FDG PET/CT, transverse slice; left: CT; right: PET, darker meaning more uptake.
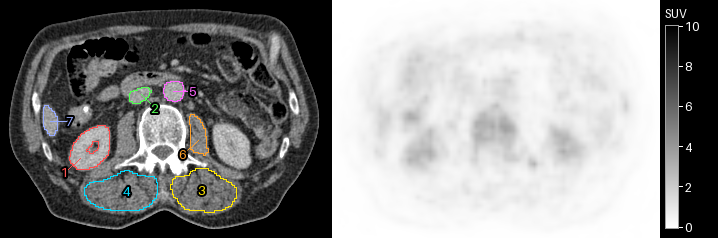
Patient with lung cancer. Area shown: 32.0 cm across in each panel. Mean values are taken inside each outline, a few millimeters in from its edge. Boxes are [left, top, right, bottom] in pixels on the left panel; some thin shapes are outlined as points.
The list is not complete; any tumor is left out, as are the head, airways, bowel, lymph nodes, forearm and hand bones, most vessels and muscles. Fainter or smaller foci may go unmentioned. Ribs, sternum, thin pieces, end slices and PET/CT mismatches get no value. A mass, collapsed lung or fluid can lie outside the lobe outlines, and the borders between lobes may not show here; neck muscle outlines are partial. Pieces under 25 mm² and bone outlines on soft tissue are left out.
Abdominal level.
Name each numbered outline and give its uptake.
1: right kidney, SUVmean 2.2
2: inferior vena cava, SUVmean 1.0
3: left deep back muscles, SUVmean 0.6
4: right deep back muscles, SUVmean 0.6
5: aorta, SUVmean 1.4
6: left psoas, SUVmean 0.5
7: liver, SUVmean 1.6
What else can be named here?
Left kidney: [213, 124, 249, 167]; SUVmean 2.2
Right psoas: [117, 114, 134, 153]; SUVmean 0.9
Vertebrae (parts of two levels): [115, 106, 206, 172] and [170, 163, 175, 171]; SUVmean 2.5
Right ribs: [33, 91, 39, 110] and [43, 142, 51, 158]
Left ribs: [289, 91, 297, 112] and [281, 138, 288, 157]